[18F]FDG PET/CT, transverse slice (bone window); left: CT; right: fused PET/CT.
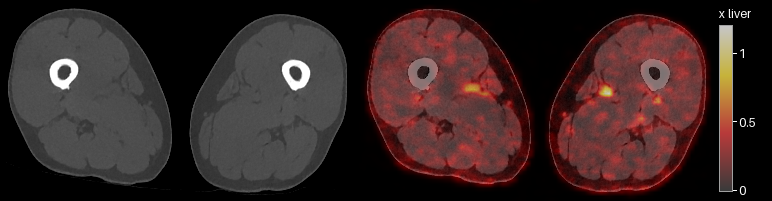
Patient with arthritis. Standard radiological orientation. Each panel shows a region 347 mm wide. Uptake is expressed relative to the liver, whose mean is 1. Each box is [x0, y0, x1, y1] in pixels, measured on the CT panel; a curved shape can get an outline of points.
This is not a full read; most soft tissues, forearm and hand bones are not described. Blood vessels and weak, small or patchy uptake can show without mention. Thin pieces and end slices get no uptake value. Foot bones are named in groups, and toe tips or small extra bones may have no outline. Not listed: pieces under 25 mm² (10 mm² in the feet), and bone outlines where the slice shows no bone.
Thighs.
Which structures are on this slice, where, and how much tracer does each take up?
[{"structure": "left femur", "location": "[281, 56, 311, 89]", "uptake": "mean uptake 0.1 times the liver's"}, {"structure": "right femur", "location": "[49, 56, 79, 89]", "uptake": "mean uptake 0.1 times the liver's"}]